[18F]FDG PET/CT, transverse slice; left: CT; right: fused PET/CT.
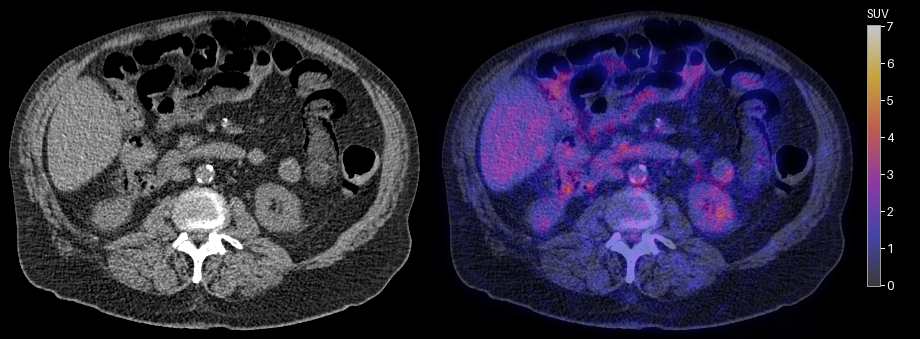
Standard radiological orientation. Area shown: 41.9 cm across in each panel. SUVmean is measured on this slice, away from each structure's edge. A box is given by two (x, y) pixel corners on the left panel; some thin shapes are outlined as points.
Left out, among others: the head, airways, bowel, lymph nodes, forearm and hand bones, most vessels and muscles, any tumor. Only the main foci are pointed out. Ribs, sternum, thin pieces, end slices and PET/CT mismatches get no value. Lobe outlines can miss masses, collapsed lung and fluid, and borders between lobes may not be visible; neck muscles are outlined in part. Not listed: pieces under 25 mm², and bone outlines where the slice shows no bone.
The slice passes through the abdomen.
[{"structure": "left kidney", "location": "(255, 182)-(300, 231)", "uptake": "SUVmean 2.3"}, {"structure": "right kidney", "location": "(91, 198)-(130, 229)"}, {"structure": "liver", "location": "(47, 76)-(121, 191)", "uptake": "SUVmean 2.1"}, {"structure": "pancreas", "location": "(179, 135)-(195, 146)"}, {"structure": "aorta", "location": "(195, 164)-(214, 181)", "uptake": "SUVmean 1.9"}, {"structure": "inferior vena cava", "location": "(171, 167)-(189, 180)"}, {"structure": "left deep back muscles", "location": "(205, 249)-(278, 295)", "uptake": "SUVmean 0.9"}, {"structure": "right deep back muscles", "location": "(110, 247)-(189, 291)", "uptake": "SUVmean 0.8"}, {"structure": "left psoas", "location": "(230, 199)-(258, 237)", "uptake": "SUVmean 1.0"}, {"structure": "right psoas", "location": "(142, 198)-(170, 235)", "uptake": "SUVmean 1.1"}, {"structure": "vertebrae (parts of two levels)", "location": "outline (204, 192) (212, 192) (217, 195) (215, 200) (223, 213) (223, 221) (214, 228) (201, 228) (193, 225) (193, 222) (201, 219) (202, 221) (204, 219) (212, 221) (219, 215) (215, 204) and (173, 232)-(186, 246) and (210, 232)-(241, 252) and outline (184, 241) (196, 250) (207, 243) (212, 244) (215, 249) (215, 252) (205, 255) (201, 261) (198, 282) (193, 280) (195, 261) (186, 251) (178, 249)", "uptake": "SUVmean 1.4"}]